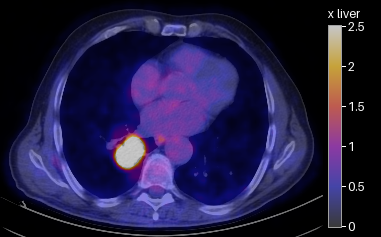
18F-FDG PET/CT, axial slice; PET fused with CT.
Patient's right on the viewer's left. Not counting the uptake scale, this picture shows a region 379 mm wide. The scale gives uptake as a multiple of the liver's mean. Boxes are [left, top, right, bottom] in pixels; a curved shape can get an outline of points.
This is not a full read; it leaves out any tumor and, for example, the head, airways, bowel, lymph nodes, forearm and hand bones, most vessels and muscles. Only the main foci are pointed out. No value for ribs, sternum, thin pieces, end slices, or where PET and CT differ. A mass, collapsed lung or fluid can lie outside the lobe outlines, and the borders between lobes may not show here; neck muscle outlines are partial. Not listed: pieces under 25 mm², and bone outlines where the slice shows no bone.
Chest.
Left lower lobe, [175, 117, 266, 205], mean uptake 0.3 times the liver's. Right lower lobe [63, 112, 138, 197] and [145, 138, 155, 151]: mean uptake 0.3 times the liver's. Right middle lobe [60, 33, 176, 129]: mean uptake 0.2 times the liver's. The left upper lobe is at outline 197,38 227,40 251,58 263,83 266,120 246,116 229,124 214,126 237,98 241,88 241,72 222,52 185,41, mean uptake 0.2 times the liver's. Myocardium, outline 215,61 226,61 234,66 238,85 230,104 217,116 209,118 205,112 226,91 227,73 222,69 216,70 199,89 190,85 188,80, mean uptake 0.5 times the liver's. The left atrium is at [142, 100, 202, 135], mean uptake 0.8 times the liver's. Right atrium [130, 61, 158, 104]: mean uptake 0.8 times the liver's. Left ventricle: [183, 70, 227, 111]. Right ventricle, [166, 47, 215, 78], mean uptake 0.7 times the liver's. Aorta [165, 136, 192, 165] and [160, 77, 179, 97]: mean uptake 0.8 times the liver's. The left deep back muscles are at [160, 206, 195, 220], mean uptake 0.4 times the liver's. Right deep back muscles [119, 203, 150, 218]: mean uptake 0.5 times the liver's. Left scapula at [274, 141, 294, 169]. The right scapula is at outline 30,151 33,151 41,158 44,167 54,179 63,182 68,187 57,184 43,169 36,166 30,158. Sternum at [161, 25, 187, 35]. Vertebrae (parts of two levels), [141, 155, 171, 189] and [137, 194, 173, 209] and [153, 212, 157, 219], mean uptake 0.7 times the liver's. Right ribs: [54, 80, 65, 109] and [54, 126, 62, 151] and outline 65,167 68,168 82,188 83,198 69,183 63,170 and [100, 198, 119, 206]. Left ribs: [265, 85, 273, 113] and [266, 127, 274, 151] and outline 263,161 266,162 265,169 256,186 247,195 249,191 248,185 and [172, 186, 178, 195] and [199, 206, 225, 214].
A focus of increased uptake lies in the chest, right of the midline, next to the right lower lobe, at [113, 134, 146, 169]; peak above 2.5 times the liver's mean, the top of the scale.